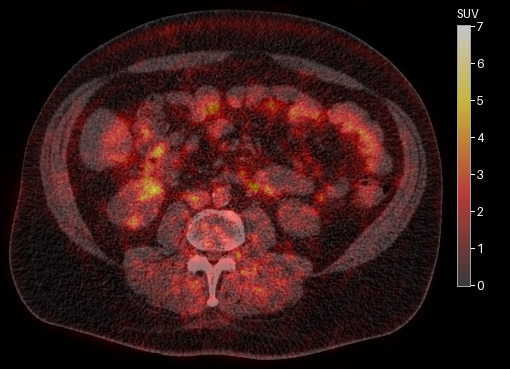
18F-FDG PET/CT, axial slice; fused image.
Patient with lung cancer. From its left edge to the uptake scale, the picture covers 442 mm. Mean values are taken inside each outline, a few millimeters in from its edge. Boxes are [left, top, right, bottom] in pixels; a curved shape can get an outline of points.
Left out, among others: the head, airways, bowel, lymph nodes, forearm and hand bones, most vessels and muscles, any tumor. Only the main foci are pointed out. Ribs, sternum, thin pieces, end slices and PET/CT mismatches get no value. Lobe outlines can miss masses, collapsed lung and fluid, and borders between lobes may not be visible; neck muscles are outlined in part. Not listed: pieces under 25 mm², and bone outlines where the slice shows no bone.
The slice passes through the abdomen.
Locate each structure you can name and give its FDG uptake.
| Structure | Location | Uptake |
|---|---|---|
| left kidney | [279, 200, 318, 236] | - |
| right kidney | [107, 179, 163, 228] | SUVmean 2.2 |
| liver | [79, 108, 131, 170] | - |
| aorta | [212, 186, 229, 205] | SUVmean 2.3 |
| inferior vena cava | [187, 189, 209, 207] | SUVmean 2.8 |
| left deep back muscles | [219, 265, 297, 315] | SUVmean 1.7 |
| right deep back muscles | [132, 266, 206, 312] | SUVmean 1.4 |
| left psoas | [244, 208, 274, 253] | SUVmean 1.3 |
| right psoas | [156, 202, 186, 250] | SUVmean 1.0 |
| vertebrae (parts of two levels) | [186, 209, 243, 250] and outline 196,257 203,257 212,268 224,259 231,266 228,270 221,270 215,282 214,298 217,304 209,305 207,302 210,288 206,271 201,268 193,271 and [187, 259, 194, 270] and [229, 259, 234, 268] | SUVmean 1.7 |
Increased uptake in or close to the right kidney lies at [146, 180, 159, 193]; peak SUV 5.2 in this picture.